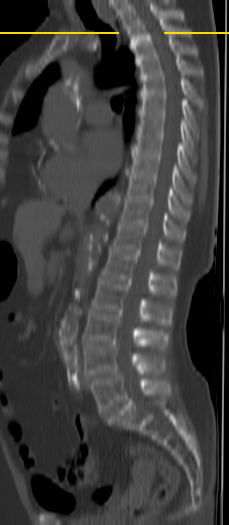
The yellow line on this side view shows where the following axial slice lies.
The slice is at T2.
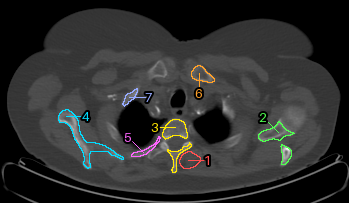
Axial CT, bone window.
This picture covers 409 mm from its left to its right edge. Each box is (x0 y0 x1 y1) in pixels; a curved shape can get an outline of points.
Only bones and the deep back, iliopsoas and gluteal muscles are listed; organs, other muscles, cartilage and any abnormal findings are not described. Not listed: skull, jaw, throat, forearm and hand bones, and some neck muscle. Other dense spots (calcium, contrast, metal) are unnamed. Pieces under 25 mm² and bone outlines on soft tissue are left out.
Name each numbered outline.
1: left deep back muscles
2: left scapula
3: T2 vertebra
4: right scapula
5: right 3rd rib
6: left clavicle
7: right 1st rib
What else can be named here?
Part of T3: (148 141 168 158)
Left 1st rib: (223 100 233 118)
Left 2nd rib: (225 134 239 146) and (187 125 195 134)
Right 2nd rib: (107 123 119 140)
Right clavicle: (144 60 167 78)
Left humerus: (279 106 306 132)
Right deep back muscles: (146 153 170 169)